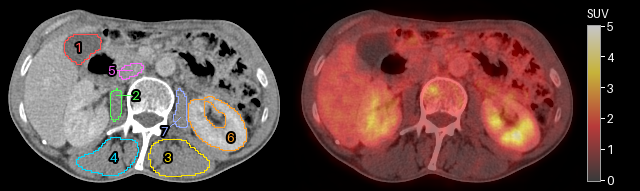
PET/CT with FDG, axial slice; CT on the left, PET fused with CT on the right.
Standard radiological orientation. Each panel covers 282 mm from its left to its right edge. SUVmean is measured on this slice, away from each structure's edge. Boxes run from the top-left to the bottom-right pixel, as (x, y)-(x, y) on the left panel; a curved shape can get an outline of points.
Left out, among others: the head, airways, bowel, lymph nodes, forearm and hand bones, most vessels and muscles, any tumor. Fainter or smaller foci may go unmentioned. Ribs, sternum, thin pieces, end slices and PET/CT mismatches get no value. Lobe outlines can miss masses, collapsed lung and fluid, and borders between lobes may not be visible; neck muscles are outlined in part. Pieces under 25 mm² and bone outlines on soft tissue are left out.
The slice passes through the abdomen.
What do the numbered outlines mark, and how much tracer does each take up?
1: gallbladder, SUVmean about 0.6
2: right psoas, SUVmean about 0.9
3: left deep back muscles, SUVmean about 0.6
4: right deep back muscles, SUVmean about 0.6
5: inferior vena cava, SUVmean about 1.3
6: left kidney, SUVmean about 2.8
7: left psoas, SUVmean about 0.9
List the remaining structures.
Right kidney: (64, 79)-(107, 146); SUVmean about 2.5
Liver: (24, 36)-(78, 146) and (78, 26)-(95, 33); SUVmean about 1.8
Pancreas: (116, 47)-(138, 58)
Aorta: (155, 56)-(175, 76); SUVmean about 1.7
Vertebra: outline (142, 77) (154, 77) (166, 83) (174, 94) (174, 102) (166, 114) (166, 129) (162, 127) (160, 133) (149, 137) (141, 169) (136, 169) (144, 142) (142, 133) (133, 132) (132, 126) (126, 132) (119, 129) (107, 133) (127, 121) (128, 90); SUVmean about 2.0
Right ribs: (22, 56)-(30, 73) and (19, 103)-(26, 119)
Left ribs: (258, 70)-(266, 86) and (262, 108)-(267, 119)
On PET there is increased uptake at (219, 132)-(226, 139), in or next to the left kidney (peak SUV 4.5 in this picture).